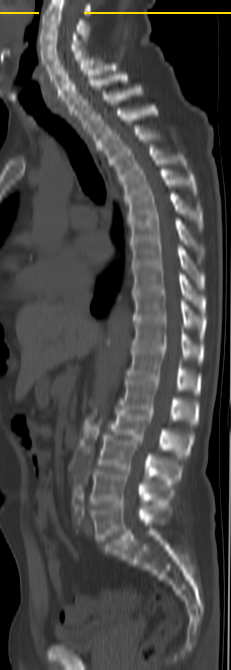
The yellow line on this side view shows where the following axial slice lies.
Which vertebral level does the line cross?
The line runs through the body of C2.
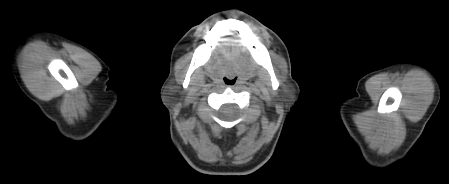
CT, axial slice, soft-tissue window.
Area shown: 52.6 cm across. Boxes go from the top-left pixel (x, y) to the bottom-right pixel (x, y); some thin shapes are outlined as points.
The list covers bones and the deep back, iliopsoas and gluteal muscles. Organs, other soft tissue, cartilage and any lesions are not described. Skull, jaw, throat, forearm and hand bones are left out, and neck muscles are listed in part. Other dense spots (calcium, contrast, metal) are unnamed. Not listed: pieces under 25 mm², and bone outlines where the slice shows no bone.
Part of C1: (215, 119) to (238, 127). The C2 vertebra is at (209, 88) to (248, 108). The left humerus is at (378, 88) to (401, 112). Right humerus at (49, 59) to (76, 88).